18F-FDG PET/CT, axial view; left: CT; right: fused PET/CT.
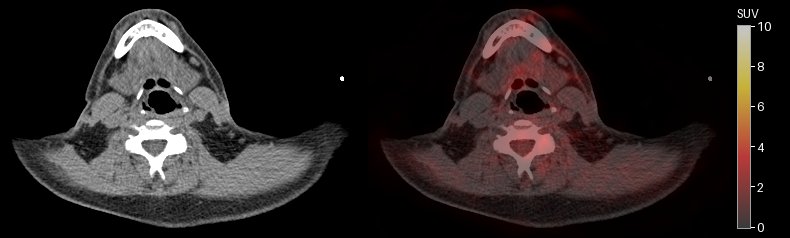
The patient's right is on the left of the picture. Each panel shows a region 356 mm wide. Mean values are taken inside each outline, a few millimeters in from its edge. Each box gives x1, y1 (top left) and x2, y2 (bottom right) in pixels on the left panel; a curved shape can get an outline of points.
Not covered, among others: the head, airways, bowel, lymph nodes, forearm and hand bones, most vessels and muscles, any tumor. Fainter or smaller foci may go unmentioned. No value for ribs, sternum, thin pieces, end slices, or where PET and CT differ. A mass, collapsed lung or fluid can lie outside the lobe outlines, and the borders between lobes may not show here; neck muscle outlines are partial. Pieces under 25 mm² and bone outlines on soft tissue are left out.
Level of the middle cervical spine.
Left deep back muscles (part) x1=166 y1=161 x2=188 y2=185: SUVmean about 1.3. Right deep back muscles (part) at x1=129 y1=174 x2=140 y2=182. The cervical vertebrae (parts of two levels) are at x1=147 y1=120 x2=163 y2=125 and outline 164,124 171,128 169,134 180,134 185,138 186,147 180,153 170,153 163,158 160,166 163,177 157,170 150,174 149,160 126,148 126,141 130,139 129,135 136,137 140,134 133,126 159,131, SUVmean about 1.8.